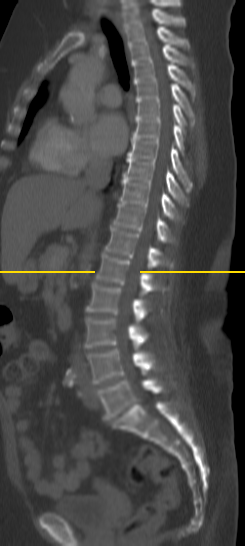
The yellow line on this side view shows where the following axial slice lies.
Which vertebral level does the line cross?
The slice is at L1.
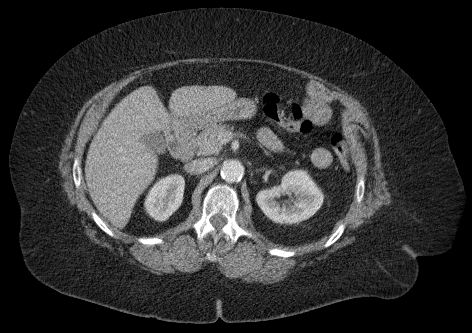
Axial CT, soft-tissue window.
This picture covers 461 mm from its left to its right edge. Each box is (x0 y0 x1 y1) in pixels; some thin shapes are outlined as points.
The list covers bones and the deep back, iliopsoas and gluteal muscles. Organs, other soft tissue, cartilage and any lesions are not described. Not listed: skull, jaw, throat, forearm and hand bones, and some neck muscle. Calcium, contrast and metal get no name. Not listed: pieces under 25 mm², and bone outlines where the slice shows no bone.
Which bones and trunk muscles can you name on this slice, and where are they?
| Structure | Location |
|---|---|
| L1 vertebra | (194 185 250 241) |
| left 10th rib | (357 179 364 200) |
| left 11th rib | (326 225 344 244) |
| left 12th rib | (271 250 294 255) |
| right 10th rib | (74 159 79 183) |
| right 11th rib | (92 213 111 235) |
| right 12th rib | (138 238 160 243) |
| left deep back muscles | (220 241 283 280) |
| right deep back muscles | (138 236 208 270) |